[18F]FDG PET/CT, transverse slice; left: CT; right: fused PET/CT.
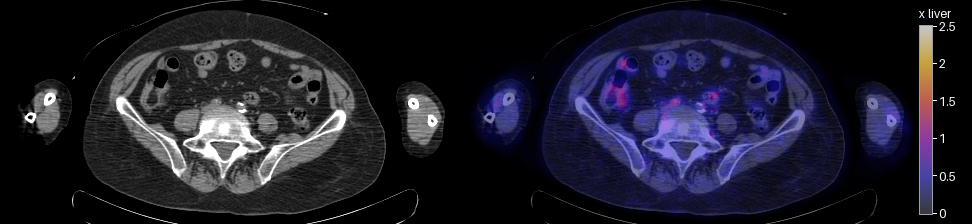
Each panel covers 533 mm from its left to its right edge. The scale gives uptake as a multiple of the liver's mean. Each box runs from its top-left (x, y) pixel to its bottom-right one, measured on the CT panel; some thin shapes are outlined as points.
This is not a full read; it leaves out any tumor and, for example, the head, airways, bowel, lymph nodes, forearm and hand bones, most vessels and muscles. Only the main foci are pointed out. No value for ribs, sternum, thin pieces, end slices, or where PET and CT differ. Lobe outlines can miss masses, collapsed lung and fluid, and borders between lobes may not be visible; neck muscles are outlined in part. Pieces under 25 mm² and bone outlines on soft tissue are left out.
Pelvis.
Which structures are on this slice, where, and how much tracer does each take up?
| Structure | Location | Uptake |
|---|---|---|
| left common iliac artery | (235, 103) to (246, 112) | - |
| right common iliac artery | (211, 98) to (220, 106) | - |
| left common iliac vein | (215, 105) to (235, 113) | - |
| right common iliac vein | (202, 105) to (212, 112) | - |
| left deep back muscles | (229, 165) to (257, 192) | mean uptake 0.3 times the liver's |
| right deep back muscles | (185, 159) to (218, 190) | mean uptake 0.3 times the liver's |
| left gluteus medius | outline (332, 132) (337, 134) (337, 139) (321, 154) (288, 171) (276, 171) (279, 163) (288, 154) | mean uptake 0.3 times the liver's |
| right gluteus medius | outline (123, 117) (128, 118) (162, 147) (168, 159) (167, 163) (157, 158) (127, 129) | mean uptake 0.3 times the liver's |
| left psoas | (257, 114) to (276, 132) | mean uptake 0.3 times the liver's |
| left iliacus | (276, 134) to (302, 142) | - |
| right psoas | (175, 110) to (198, 130) | mean uptake 0.4 times the liver's |
| right iliacus | (152, 125) to (171, 135) | - |
| left ilium | outline (337, 110) (343, 111) (345, 116) (339, 129) (286, 152) (273, 168) (269, 179) (261, 183) (258, 169) (274, 146) (308, 139) | mean uptake 0.4 times the liver's |
| right ilium | outline (120, 96) (147, 126) (174, 141) (185, 163) (185, 169) (179, 176) (174, 172) (168, 153) (161, 143) (119, 111) (116, 102) | mean uptake 0.4 times the liver's |
| vertebra | (184, 120) to (262, 177) | mean uptake 0.5 times the liver's |